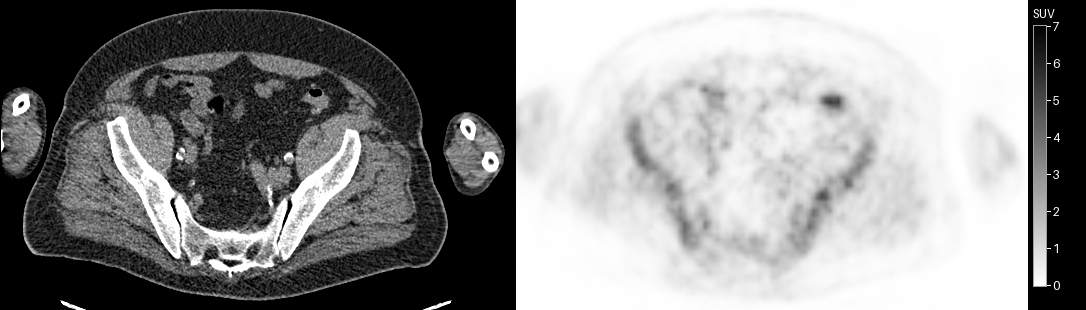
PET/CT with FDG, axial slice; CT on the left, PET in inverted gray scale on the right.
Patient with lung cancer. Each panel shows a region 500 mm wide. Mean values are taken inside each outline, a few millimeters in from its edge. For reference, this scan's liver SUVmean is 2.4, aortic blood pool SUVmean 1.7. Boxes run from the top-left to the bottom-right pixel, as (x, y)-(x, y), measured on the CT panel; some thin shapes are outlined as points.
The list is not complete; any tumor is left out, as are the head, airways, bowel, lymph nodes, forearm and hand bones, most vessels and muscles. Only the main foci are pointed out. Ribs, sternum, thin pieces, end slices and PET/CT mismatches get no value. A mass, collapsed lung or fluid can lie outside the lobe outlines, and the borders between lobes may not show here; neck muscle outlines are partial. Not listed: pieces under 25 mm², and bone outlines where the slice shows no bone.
Pelvis.
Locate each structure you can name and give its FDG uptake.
Left iliac artery: (284, 152)-(293, 163). Right iliac artery at (177, 147)-(183, 158). Left iliac vein, (269, 165)-(291, 186), mean SUV 1.2, below the liver. Right iliac vein at (184, 145)-(196, 163). Right paraspinal muscles at (198, 264)-(219, 274). Left gluteus maximus, (288, 227)-(402, 269), mean SUV 0.6. Right gluteus maximus, outline (64, 212) (91, 213) (116, 219) (156, 242) (171, 256) (174, 266) (164, 268) (130, 249) (75, 234) (63, 225) (61, 215), mean SUV 0.5. The left gluteus medius is at (318, 156)-(408, 229), mean SUV 1.0. Right gluteus medius (61, 136)-(145, 221): mean SUV 1.1. The left gluteus minimus is at outline (369, 144) (379, 145) (385, 152) (373, 181) (364, 191) (332, 204) (332, 196) (357, 175), mean SUV 0.9. Right gluteus minimus, outline (95, 125) (102, 127) (111, 160) (130, 182) (136, 198) (115, 188) (98, 164) (89, 140) (89, 130), mean SUV 1.1. The left iliopsoas muscle is at (295, 112)-(368, 174), mean SUV 1.1. The right iliopsoas muscle is at (109, 104)-(173, 171), mean SUV 1.1. The left iliac bone is at outline (346, 130) (354, 130) (359, 136) (359, 155) (353, 174) (344, 188) (332, 195) (314, 216) (291, 254) (283, 258) (278, 241) (292, 206) (292, 195) (304, 179) (337, 154), mean SUV 2.7. The right iliac bone is at outline (117, 118) (125, 122) (137, 151) (170, 185) (173, 192) (170, 204) (179, 224) (179, 257) (164, 246) (143, 199) (115, 163) (107, 122), mean SUV 2.7. Sacrum, outline (178, 196) (187, 205) (191, 218) (204, 229) (214, 232) (233, 230) (244, 235) (265, 232) (274, 220) (278, 205) (285, 201) (285, 212) (276, 238) (277, 254) (271, 259) (273, 265) (249, 266) (242, 271) (232, 271) (229, 277) (228, 271) (214, 268) (209, 263) (209, 259) (218, 257) (218, 249) (208, 241) (202, 246) (199, 263) (192, 265) (181, 245) (181, 224) (175, 204), mean SUV 1.7.
Further areas of uptake in the abdomen or pelvis: (308, 97)-(324, 106); SUV up to 5.4 here.